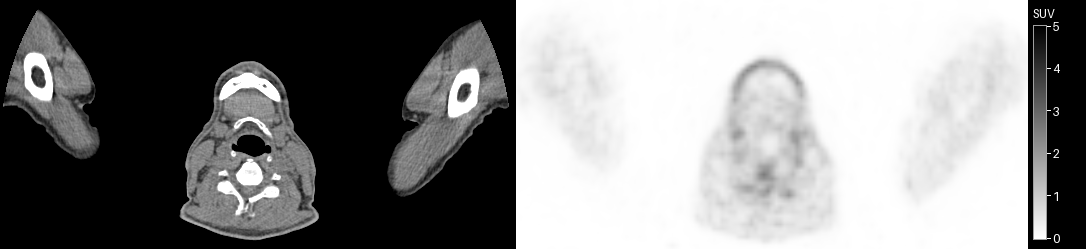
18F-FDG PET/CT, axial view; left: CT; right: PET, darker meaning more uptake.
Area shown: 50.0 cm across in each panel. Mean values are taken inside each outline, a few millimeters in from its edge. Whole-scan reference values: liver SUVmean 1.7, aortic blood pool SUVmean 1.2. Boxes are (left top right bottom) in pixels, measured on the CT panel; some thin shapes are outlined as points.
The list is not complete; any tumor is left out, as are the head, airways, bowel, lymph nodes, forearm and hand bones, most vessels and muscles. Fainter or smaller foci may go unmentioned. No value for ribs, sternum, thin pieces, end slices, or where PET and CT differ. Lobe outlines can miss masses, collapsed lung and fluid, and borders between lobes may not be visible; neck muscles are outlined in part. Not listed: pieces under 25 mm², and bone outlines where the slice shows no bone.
Level of the middle cervical spine.
Left humerus (448 66 478 118): SUVmean 0.5. Right humerus, (24 51 52 102), SUVmean 0.5. Cervical vertebrae (parts of two levels), (237 163 262 185) and (220 170 227 174) and (272 174 279 179) and (218 181 230 189) and (221 186 248 214) and (249 187 277 202), SUVmean 2.0.